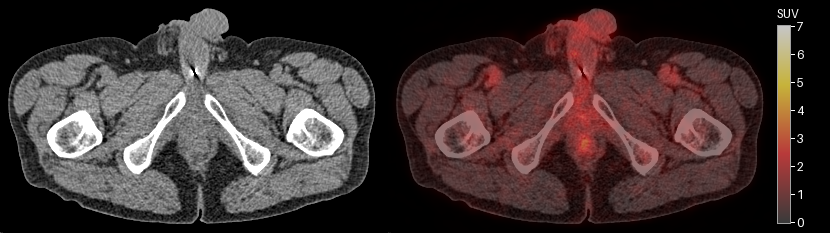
FDG PET/CT, transverse slice; left: CT; right: fused PET/CT.
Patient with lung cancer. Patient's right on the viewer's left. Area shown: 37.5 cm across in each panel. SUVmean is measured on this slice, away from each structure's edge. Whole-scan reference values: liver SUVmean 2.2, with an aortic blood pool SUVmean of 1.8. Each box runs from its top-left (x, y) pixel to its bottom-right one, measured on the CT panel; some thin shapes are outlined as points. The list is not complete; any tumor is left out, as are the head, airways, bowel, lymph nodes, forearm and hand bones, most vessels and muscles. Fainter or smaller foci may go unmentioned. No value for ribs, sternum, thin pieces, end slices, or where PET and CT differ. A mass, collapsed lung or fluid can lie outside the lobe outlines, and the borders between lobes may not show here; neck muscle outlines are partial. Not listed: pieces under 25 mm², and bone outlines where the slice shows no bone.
Pelvic level.
| Structure | Location | Uptake |
|---|---|---|
| left gluteus maximus | (223, 161) to (344, 210) | SUVmean 0.5 |
| right gluteus maximus | (50, 162) to (176, 210) | SUVmean 0.6 |
| left iliopsoas | (288, 88) to (310, 110) | SUVmean 0.7 |
| right iliopsoas | (76, 93) to (95, 110) | SUVmean 0.9 |
| left inferior pubic (ischiopubic) ramus and ischium | outline (205, 94) (210, 94) (221, 105) (227, 119) (242, 136) (267, 148) (269, 160) (259, 172) (253, 173) (245, 166) (239, 148) (205, 106) | SUVmean 1.1 |
| right inferior pubic (ischiopubic) ramus and ischium | outline (180, 91) (184, 93) (184, 104) (156, 137) (149, 164) (141, 172) (133, 172) (123, 158) (125, 148) (150, 135) (171, 99) | SUVmean 1.0 |
| left femur | (286, 109) to (342, 155) | SUVmean 0.8 |
| right femur | (47, 110) to (101, 157) | SUVmean 0.8 |